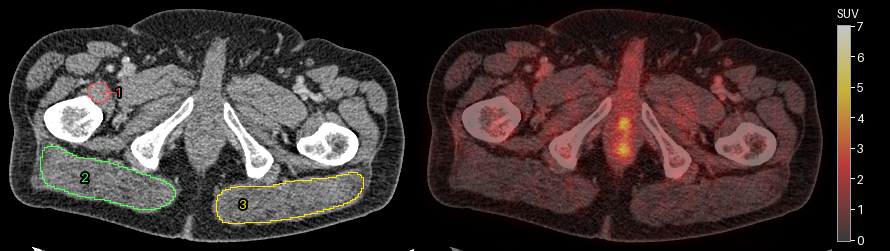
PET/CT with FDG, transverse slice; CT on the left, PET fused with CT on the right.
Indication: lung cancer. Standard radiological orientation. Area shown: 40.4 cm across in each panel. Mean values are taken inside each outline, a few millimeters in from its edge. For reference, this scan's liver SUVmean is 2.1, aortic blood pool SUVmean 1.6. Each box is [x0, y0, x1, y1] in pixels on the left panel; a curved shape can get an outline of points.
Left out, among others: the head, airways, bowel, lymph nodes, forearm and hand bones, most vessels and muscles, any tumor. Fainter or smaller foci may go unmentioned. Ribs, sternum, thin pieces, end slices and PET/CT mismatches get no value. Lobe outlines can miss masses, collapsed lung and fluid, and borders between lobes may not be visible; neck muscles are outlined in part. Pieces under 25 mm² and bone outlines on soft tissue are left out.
Pelvis.
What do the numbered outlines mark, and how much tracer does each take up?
1: right iliopsoas, SUVmean 1.0
2: right gluteus maximus, SUVmean 0.5
3: left gluteus maximus, SUVmean 0.5
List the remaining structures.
Left inferior pubic (ischiopubic) ramus and ischium: outline 225,103 232,107 247,134 270,153 272,163 263,176 248,176 244,149 224,117; SUVmean 1.2
Right inferior pubic (ischiopubic) ramus and ischium: outline 188,98 192,98 189,114 167,133 156,155 155,168 145,168 134,156 131,144 172,117; SUVmean 1.2
Left femur: [298, 122, 357, 165]; SUVmean 0.9
Right femur: [44, 96, 102, 142]; SUVmean 1.0